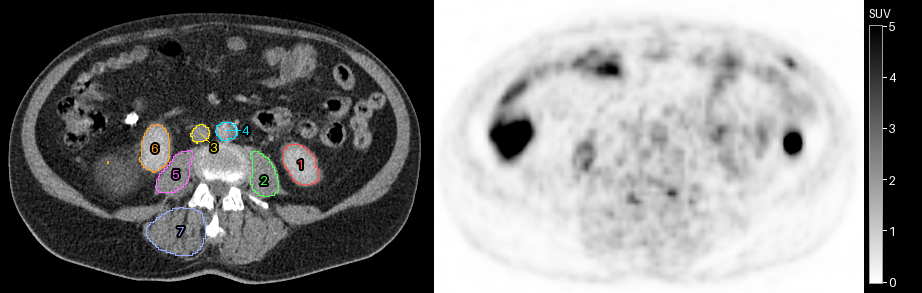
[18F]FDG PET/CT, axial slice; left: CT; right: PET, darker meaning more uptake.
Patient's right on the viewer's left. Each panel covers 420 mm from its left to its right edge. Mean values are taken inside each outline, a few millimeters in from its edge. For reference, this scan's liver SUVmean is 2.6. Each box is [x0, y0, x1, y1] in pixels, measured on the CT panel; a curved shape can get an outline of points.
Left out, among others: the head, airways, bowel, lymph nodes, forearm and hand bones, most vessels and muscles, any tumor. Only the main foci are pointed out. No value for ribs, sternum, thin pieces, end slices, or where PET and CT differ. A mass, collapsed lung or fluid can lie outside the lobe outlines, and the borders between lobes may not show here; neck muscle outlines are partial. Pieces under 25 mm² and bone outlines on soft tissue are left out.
Abdomen.
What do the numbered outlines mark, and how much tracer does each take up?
1: left kidney
2: left psoas, SUVmean about 0.9
3: inferior vena cava, SUVmean about 1.4, below the liver
4: aorta, SUVmean about 1.8, below the liver
5: right psoas, SUVmean about 1.2
6: right kidney, SUVmean about 1.9, below the liver
7: right deep back muscles, SUVmean about 1.0
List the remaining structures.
Left deep back muscles: [224, 210, 283, 261]; SUVmean about 0.9
Vertebrae (parts of two levels): [204, 171, 243, 181] and [189, 182, 206, 206] and [229, 187, 243, 209] and [199, 191, 212, 207] and [223, 196, 235, 209] and [249, 196, 268, 207] and [206, 217, 223, 235]
There is also increased uptake at [350, 132, 367, 154] and [164, 63, 183, 74] (highest among them: peak over SUV 5, where the scale ends), outside the named organs. Uptake is also increased at [56, 120, 98, 158] (peak over SUV 5, where the scale ends).